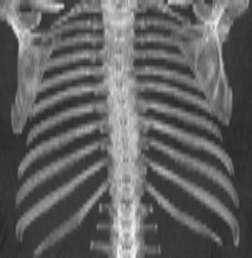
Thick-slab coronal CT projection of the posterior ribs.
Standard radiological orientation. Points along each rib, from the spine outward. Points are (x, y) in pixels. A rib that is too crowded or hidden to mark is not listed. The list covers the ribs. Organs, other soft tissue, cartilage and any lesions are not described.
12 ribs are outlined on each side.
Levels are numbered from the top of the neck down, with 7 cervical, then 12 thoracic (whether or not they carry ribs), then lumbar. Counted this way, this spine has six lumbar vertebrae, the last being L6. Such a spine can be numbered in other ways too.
Left 1st rib: (147, 1)
Right 2nd rib: (67, 17)
Left 2nd rib: (168, 14) (188, 22)
Right 3rd rib: (89, 24) (69, 27)
Left 3rd rib: (148, 22) (169, 24)
Right 4th rib: (89, 37) (69, 41)
Left 4th rib: (148, 37) (169, 41)
Right 5th rib: (89, 55) (68, 59) (48, 66)
Left 5th rib: (147, 53) (168, 57)
Right 6th rib: (89, 70) (68, 76) (47, 83)
Left 6th rib: (147, 70) (168, 74) (189, 81)
Right 7th rib: (90, 89) (69, 93) (49, 101)
Left 7th rib: (148, 85) (169, 90) (191, 99)
Right 8th rib: (92, 107) (71, 112) (52, 122)
Left 8th rib: (150, 104) (171, 112) (193, 118)
Right 9th rib: (94, 126) (73, 133) (54, 143)
Left 9th rib: (152, 123) (174, 131) (195, 141)
Right 10th rib: (95, 145) (75, 156) (55, 168)
Left 10th rib: (154, 143) (175, 155) (197, 165)
Right 11th rib: (96, 166) (76, 180) (55, 196)
Left 11th rib: (155, 166) (176, 179) (197, 192)
Right 12th rib: (97, 195) (76, 218) (56, 236)
Left 12th rib: (155, 195) (176, 213) (197, 226)